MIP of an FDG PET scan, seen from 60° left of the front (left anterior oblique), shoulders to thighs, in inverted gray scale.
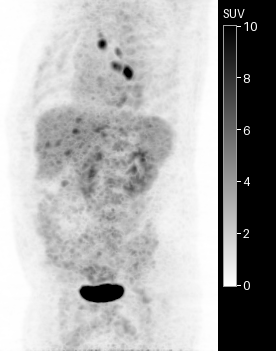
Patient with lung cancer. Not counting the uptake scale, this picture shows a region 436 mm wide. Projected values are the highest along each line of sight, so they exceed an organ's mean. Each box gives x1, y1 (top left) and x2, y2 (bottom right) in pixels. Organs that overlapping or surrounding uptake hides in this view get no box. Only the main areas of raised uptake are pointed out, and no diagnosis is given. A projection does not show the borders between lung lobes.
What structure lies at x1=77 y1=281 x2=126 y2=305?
Urinary bladder, peak above SUV 10, the top of the scale.
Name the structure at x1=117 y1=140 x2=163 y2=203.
Left kidney, peak SUV 7.6 in this picture.
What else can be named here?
Liver: x1=30 y1=109 x2=120 y2=186; projected value about SUV 3.5
Right kidney: x1=65 y1=139 x2=109 y2=204; peak SUV 7.3 in this picture
Spleen: x1=121 y1=113 x2=175 y2=176; projected value about SUV 3.3
A focus of increased uptake lies in the chest, left of the midline, at x1=122 y1=64 x2=133 y2=81; peak above SUV 10, the top of the scale. A focus of increased uptake lies over the aorta, at x1=96 y1=38 x2=108 y2=51; peak above SUV 10, the top of the scale. Focal uptake in the chest, near the midline, at x1=109 y1=61 x2=123 y2=74: peak SUV 8.7 in this picture. There is a focus of increased uptake over the liver (peak SUV 7.8 in this picture), at x1=72 y1=128 x2=80 y2=135. There is a focus of increased uptake over the liver (peak SUV 6.8 in this picture), at x1=60 y1=149 x2=74 y2=160. Focal uptake over the liver, at x1=91 y1=120 x2=104 y2=133: peak SUV 6.7 in this picture.
Further areas of uptake project over the abdomen or pelvis at x1=96 y1=274 x2=114 y2=282, x1=82 y1=266 x2=97 y2=275 and x1=85 y1=273 x2=94 y2=284; highest among them: peak SUV 5.3 in this picture.